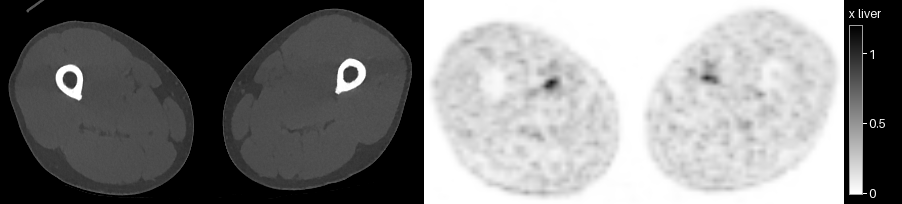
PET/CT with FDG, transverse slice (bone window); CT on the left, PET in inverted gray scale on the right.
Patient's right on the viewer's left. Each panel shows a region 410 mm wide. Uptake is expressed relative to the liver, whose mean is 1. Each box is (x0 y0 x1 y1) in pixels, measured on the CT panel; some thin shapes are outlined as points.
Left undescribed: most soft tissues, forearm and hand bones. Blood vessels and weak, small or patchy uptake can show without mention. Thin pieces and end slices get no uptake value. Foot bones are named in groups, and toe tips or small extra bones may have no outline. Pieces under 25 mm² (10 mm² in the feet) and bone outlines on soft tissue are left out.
The slice passes through the thighs.
Structures:
Left femur: (336 56 367 94); mean uptake 0.1 times the liver's
Right femur: (55 62 83 100); mean uptake 0.1 times the liver's